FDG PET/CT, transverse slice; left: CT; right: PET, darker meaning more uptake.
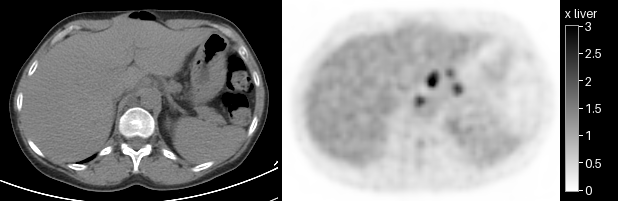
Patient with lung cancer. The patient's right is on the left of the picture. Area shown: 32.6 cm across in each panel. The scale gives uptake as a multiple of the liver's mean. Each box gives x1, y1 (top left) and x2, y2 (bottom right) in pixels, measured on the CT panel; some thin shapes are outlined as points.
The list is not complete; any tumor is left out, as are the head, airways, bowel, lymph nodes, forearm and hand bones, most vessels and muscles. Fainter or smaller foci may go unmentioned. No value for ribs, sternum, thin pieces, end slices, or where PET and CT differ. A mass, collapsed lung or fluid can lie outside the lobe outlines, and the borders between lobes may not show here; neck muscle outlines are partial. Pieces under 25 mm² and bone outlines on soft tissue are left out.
Abdominal level.
On this slice:
- Left adrenal gland: x1=170 y1=102 x2=175 y2=107
- Right adrenal gland: x1=114 y1=99 x2=118 y2=113
- Liver: x1=24 y1=16 x2=211 y2=161; here 1.0 times the whole liver's mean
- Right lower lobe: x1=84 y1=155 x2=93 y2=161
- Pancreas: x1=199 y1=107 x2=221 y2=121
- Spleen: x1=173 y1=117 x2=245 y2=162; mean uptake 0.9 times the liver's
- Stomach: x1=190 y1=34 x2=228 y2=103; mean uptake 0.6 times the liver's
- Aorta: x1=141 y1=89 x2=160 y2=108; mean uptake 0.9 times the liver's
- Inferior vena cava: x1=114 y1=87 x2=124 y2=97
- Left deep back muscles: x1=141 y1=155 x2=187 y2=182; mean uptake 0.4 times the liver's
- Right deep back muscles: x1=83 y1=155 x2=131 y2=181; mean uptake 0.4 times the liver's
- Vertebrae (parts of two levels): x1=120 y1=108 x2=153 y2=136 and outline 126,147 136,152 145,148 149,151 138,161 136,171 134,171 132,157 123,152
- Right ribs: x1=29 y1=61 x2=36 y2=74 and x1=18 y1=94 x2=21 y2=109 and x1=28 y1=141 x2=41 y2=155 and x1=99 y1=146 x2=112 y2=154 and x1=68 y1=164 x2=85 y2=169
- Left ribs: x1=240 y1=48 x2=247 y2=57 and x1=253 y1=72 x2=258 y2=85 and x1=249 y1=117 x2=257 y2=133 and x1=162 y1=149 x2=175 y2=158 and x1=193 y1=162 x2=212 y2=171
There is also increased uptake at x1=145 y1=73 x2=155 y2=86, x1=136 y1=98 x2=140 y2=104 and x1=173 y1=86 x2=177 y2=91 (brightest of these: peak above 3 times the liver's mean, the top of the scale).